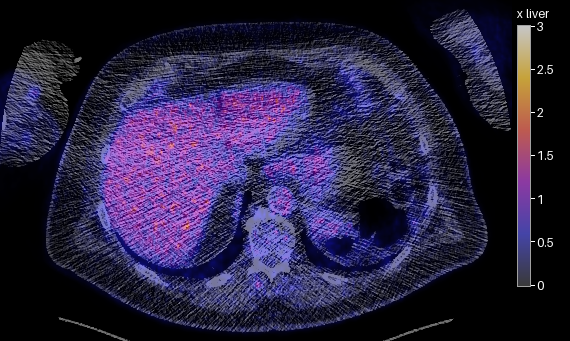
[18F]FDG PET/CT, transverse slice; fused image.
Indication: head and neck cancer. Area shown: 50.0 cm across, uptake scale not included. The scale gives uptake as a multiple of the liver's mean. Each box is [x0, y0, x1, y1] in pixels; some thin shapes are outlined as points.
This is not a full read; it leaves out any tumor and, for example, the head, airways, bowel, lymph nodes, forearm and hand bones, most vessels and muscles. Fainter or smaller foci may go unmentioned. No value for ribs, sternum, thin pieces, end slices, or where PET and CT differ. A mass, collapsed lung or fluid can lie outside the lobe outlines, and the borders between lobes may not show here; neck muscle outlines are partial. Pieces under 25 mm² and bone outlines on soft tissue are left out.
Level of the lung bases and upper abdomen.
The liver is at [106, 85, 318, 264], here 1.0 times the whole liver's mean. The left lower lobe is at outline 302,229 309,242 321,253 347,268 370,265 384,257 390,259 369,270 318,267 305,256 301,244. Right lower lobe, outline 245,190 251,191 251,199 240,217 240,250 225,270 209,278 159,273 136,261 116,235 130,251 152,265 166,268 200,265 217,256 229,244 235,233, mean uptake 0.3 times the liver's. The spleen is at [304, 202, 346, 236], mean uptake 0.7 times the liver's. Stomach, [295, 148, 358, 202], mean uptake 0.5 times the liver's. Aorta [265, 186, 295, 215]: mean uptake 0.8 times the liver's. Inferior vena cava, [221, 165, 249, 184], mean uptake 0.7 times the liver's. Left deep back muscles, [276, 272, 338, 303], mean uptake 0.3 times the liver's. Right deep back muscles [205, 275, 265, 307]: mean uptake 0.3 times the liver's. Vertebra [248, 216, 290, 279]: mean uptake 0.6 times the liver's. Right ribs at [101, 145, 109, 162] and [98, 202, 109, 229] and [135, 263, 164, 283] and [206, 274, 229, 285]. Left ribs at [420, 136, 427, 152] and [428, 186, 436, 205] and [388, 247, 410, 269] and [320, 274, 345, 283].